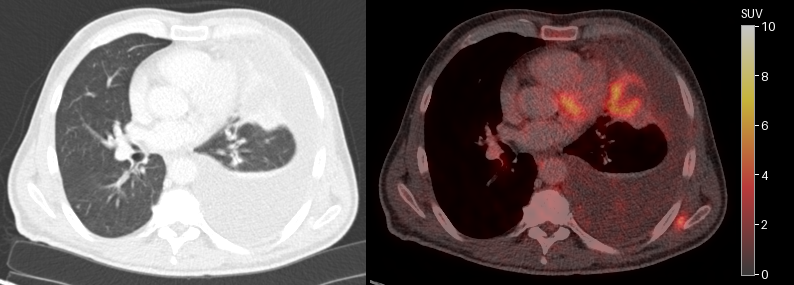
PET/CT with FDG, axial slice (lung window); CT on the left, PET fused with CT on the right.
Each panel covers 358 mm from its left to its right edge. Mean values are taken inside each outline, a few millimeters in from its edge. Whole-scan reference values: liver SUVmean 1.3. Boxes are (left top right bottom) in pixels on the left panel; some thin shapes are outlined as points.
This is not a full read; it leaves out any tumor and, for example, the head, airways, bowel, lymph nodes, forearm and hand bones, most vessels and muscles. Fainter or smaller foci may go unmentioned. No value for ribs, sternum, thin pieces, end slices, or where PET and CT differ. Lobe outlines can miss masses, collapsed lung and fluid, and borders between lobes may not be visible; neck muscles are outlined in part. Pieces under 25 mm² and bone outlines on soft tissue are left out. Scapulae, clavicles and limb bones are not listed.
Thoracic level.
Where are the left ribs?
At (307 77 323 117) and (313 151 325 177) and outline 306,204 309,204 308,210 300,224 278,244 286,226 and outline 200,215 211,230 241,251 217,246 196,225 196,219.
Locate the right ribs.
At (50 88 60 111) and (48 148 57 173) and (64 206 92 240) and (140 210 161 236).
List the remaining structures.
Right atrium: (127 72 146 113); SUVmean 0.8, below the liver
Myocardium: (189 63 237 117); SUVmean 2.2, above the liver
Left deep back muscles: (179 241 223 264); SUVmean 0.7
Right upper lobe: outline 129,34 146,34 171,42 152,43 133,54 114,76 96,85 91,94 56,120 62,91 82,58 96,47 and (58 157 95 191); SUVmean 0.3, well below the liver
Right deep back muscles: (132 240 169 260); SUVmean 0.7
Right ventricle: (158 49 214 90); SUVmean 1.3, similar to the liver
Left upper lobe: outline 286,128 297,146 289,169 241,172 274,157 281,138 272,136 273,132 and (216 117 238 133)
Right middle lobe: outline 161,43 169,43 145,57 129,80 126,99 131,119 124,124 123,131 115,132 112,140 114,156 100,165 58,156 56,121 91,95 96,86 114,77 133,55 152,44; SUVmean 0.3, well below the liver
Left lower lobe: (195 120 286 171); SUVmean 0.7, below the liver
Left atrium: (149 117 203 150); SUVmean 1.3, similar to the liver
Aorta: (147 86 188 116) and (169 157 197 183); SUVmean 1.4, similar to the liver
Vertebrae (parts of two levels): (159 191 196 222) and (160 228 173 235) and (159 231 193 253)
Sternum: (170 25 208 40)
Right lower lobe: (65 154 166 237); SUVmean 0.4, well below the liver
There is a focus of increased uptake in the chest, left of the midline (peak SUV 5.2 in this picture), at (242 75 271 118). A focus of increased uptake lies in the chest, left of the midline, next to a left rib, at (305 213 316 228); peak SUV 4.4 in this picture.